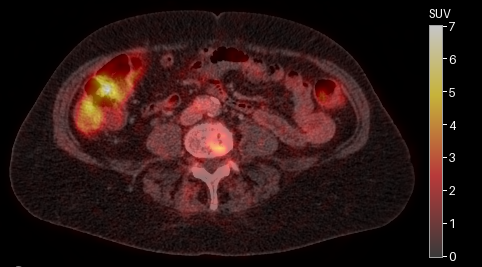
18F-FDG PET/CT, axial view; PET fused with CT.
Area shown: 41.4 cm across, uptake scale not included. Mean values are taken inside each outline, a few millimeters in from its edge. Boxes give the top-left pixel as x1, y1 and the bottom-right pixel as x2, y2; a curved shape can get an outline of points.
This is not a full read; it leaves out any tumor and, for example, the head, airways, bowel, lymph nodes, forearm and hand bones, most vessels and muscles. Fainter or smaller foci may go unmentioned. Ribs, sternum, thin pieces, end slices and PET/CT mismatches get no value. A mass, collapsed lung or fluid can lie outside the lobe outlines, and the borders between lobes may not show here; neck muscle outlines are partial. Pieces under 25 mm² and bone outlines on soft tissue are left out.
Abdomen.
Structures:
- Left common iliac artery: x1=209 y1=101 x2=220 y2=115
- Right common iliac artery: x1=194 y1=96 x2=211 y2=111
- Inferior vena cava: x1=180 y1=106 x2=200 y2=125
- Left deep back muscles: x1=221 y1=170 x2=277 y2=211; SUVmean about 0.7
- Right deep back muscles: x1=143 y1=175 x2=208 y2=211; SUVmean about 0.9
- Left psoas: x1=240 y1=123 x2=276 y2=154; SUVmean about 0.8
- Right psoas: x1=148 y1=123 x2=180 y2=157; SUVmean about 1.0
- Vertebrae (parts of two levels): x1=184 y1=124 x2=231 y2=157 and x1=231 y1=161 x2=237 y2=171 and outline 224,166 228,167 228,174 223,175 217,183 216,208 212,209 211,190 207,183 195,177 194,169 202,169 213,175; SUVmean about 1.9
There is also increased uptake at x1=82 y1=75 x2=121 y2=123 (peak over SUV 7, where the scale ends), outside the named organs.